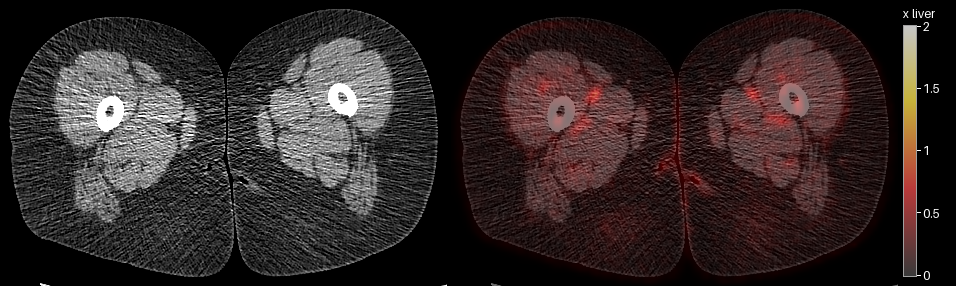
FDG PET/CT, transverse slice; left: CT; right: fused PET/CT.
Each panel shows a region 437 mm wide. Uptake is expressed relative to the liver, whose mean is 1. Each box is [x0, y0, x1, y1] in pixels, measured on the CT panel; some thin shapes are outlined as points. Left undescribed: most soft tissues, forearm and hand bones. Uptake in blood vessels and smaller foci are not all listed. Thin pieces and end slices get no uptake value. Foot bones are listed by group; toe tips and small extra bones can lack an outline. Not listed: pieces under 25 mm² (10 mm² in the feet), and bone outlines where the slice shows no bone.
The slice passes through the thighs.
Outlined structures:
- Right gluteus maximus: [81, 176, 115, 213]; mean uptake 0.2 times the liver's
- Left femur: [328, 83, 357, 116]; mean uptake 0.2 times the liver's
- Right femur: [96, 96, 123, 131]; mean uptake 0.2 times the liver's